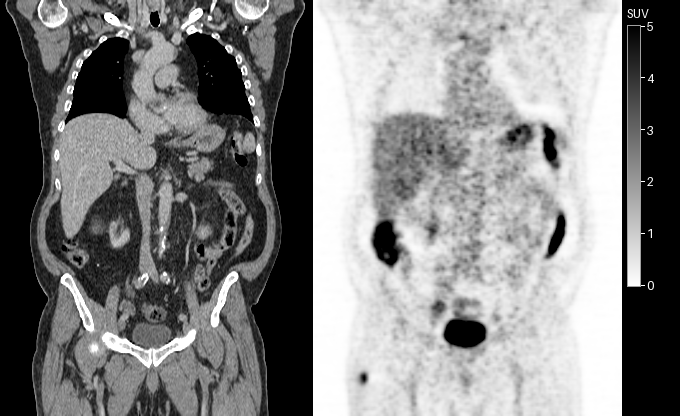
PET/CT with FDG, coronal slice; CT on the left, PET in inverted gray scale on the right.
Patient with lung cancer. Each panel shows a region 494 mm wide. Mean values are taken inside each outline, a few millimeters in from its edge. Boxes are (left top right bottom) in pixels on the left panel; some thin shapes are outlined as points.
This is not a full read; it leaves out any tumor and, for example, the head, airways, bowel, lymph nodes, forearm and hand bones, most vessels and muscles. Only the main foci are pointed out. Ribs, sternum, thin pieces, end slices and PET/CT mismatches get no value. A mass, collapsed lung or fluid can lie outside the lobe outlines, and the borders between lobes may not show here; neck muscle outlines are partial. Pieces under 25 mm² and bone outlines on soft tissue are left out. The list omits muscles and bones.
The plane lies in the middle of the trunk.
[{"structure": "urinary bladder", "location": "(132 322 170 346)", "uptake": "peak above SUV 5, the top of the scale"}, {"structure": "left kidney", "location": "(199 229 207 235)"}, {"structure": "right kidney", "location": "(109 223 128 246)"}, {"structure": "liver", "location": "(59 114 155 237)", "uptake": "SUVmean 2.6"}, {"structure": "left lower lobe", "location": "(241 112 252 121)"}, {"structure": "right lower lobe", "location": "(66 114 79 121)"}, {"structure": "right middle lobe", "location": "(70 92 126 117)", "uptake": "SUVmean 0.5, well below the liver"}, {"structure": "left upper lobe", "location": "(186 34 249 113)", "uptake": "SUVmean 0.5, well below the liver"}, {"structure": "right upper lobe", "location": "(73 39 128 95)", "uptake": "SUVmean 0.5, well below the liver"}, {"structure": "pancreas", "location": "(187 157 210 181)", "uptake": "SUVmean 1.9, below the liver"}, {"structure": "spleen", "location": "(242 133 254 151)", "uptake": "SUVmean 1.9, below the liver"}, {"structure": "stomach", "location": "(175 126 224 151)", "uptake": "SUVmean 3.4; within 1 cm of its outline or inside it: peak above SUV 5, the top of the scale"}, {"structure": "left thyroid lobe", "location": "(160 4 166 23)"}, {"structure": "right thyroid lobe", "location": "(140 2 149 27)", "uptake": "SUVmean 1.2, below the liver"}, {"structure": "myocardium", "location": "outline 178,92 191,92 197,97 207,114 205,123 189,134 180,134 169,126 171,124 176,127 188,127 197,121 198,112 195,110 194,105 187,98 176,98", "uptake": "SUVmean 1.4, below the liver"}, {"structure": "left atrium", "location": "(164 101 175 121)"}, {"structure": "right atrium", "location": "(129 99 163 132)", "uptake": "SUVmean 1.9, below the liver"}, {"structure": "left ventricle", "location": "(170 99 197 126)", "uptake": "SUVmean 1.6, below the liver"}, {"structure": "aorta", "location": "(131 43 173 104) and (158 182 171 254)", "uptake": "SUVmean 1.7, below the liver"}, {"structure": "left iliac artery", "location": "(160 270 169 282) and (178 313 186 319)"}, {"structure": "right iliac artery", "location": "(134 272 147 288) and (119 313 127 319)", "uptake": "SUVmean 1.6, below the liver"}, {"structure": "left common iliac vein", "location": "(148 264 157 280)"}, {"structure": "left external iliac or femoral vein", "location": "(182 320 189 333)"}, {"structure": "right external iliac or femoral vein", "location": "(117 319 124 331)"}, {"structure": "right common iliac vein", "location": "(139 262 149 271)"}, {"structure": "inferior vena cava", "location": "(136 176 151 261) and (141 131 153 141)", "uptake": "SUVmean 1.7, below the liver"}, {"structure": "portal and splenic vein", "location": "(110 157 135 173) and (185 157 196 162)", "uptake": "SUVmean 2.2, below the liver"}, {"structure": "pulmonary artery", "location": "(154 66 177 87)", "uptake": "SUVmean 1.6, below the liver"}]
Increased uptake in or close to the right kidney lies at (117 229 120 231); peak SUV 4.2 in this picture.
There is also increased uptake at (234 215 251 256) and (48 375 52 381) (highest among them: peak above SUV 5, the top of the scale), outside the named organs. Uptake is also increased at (60 221 86 265) and (230 127 243 162) (highest among them: peak above SUV 5, the top of the scale).